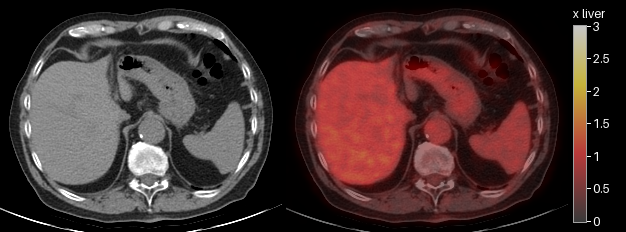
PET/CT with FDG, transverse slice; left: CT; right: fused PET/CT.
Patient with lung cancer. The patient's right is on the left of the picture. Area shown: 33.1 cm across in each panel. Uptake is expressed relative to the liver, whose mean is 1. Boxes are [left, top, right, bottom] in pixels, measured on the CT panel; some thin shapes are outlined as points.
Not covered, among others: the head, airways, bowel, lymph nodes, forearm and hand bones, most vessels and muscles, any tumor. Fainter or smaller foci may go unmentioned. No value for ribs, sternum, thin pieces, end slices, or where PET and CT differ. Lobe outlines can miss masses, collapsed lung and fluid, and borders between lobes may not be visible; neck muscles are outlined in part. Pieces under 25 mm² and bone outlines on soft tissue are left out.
Abdominal level.
Structures:
- Liver: [31, 57, 122, 184] and [119, 77, 131, 99]; here 1.0 times the whole liver's mean
- Upper lobe of the left lung: [216, 40, 228, 52]
- Spleen: [183, 102, 243, 174]; about 0.8 x liver
- Stomach with its contents: [116, 54, 195, 126]; about 0.8 x liver
- Aorta: [138, 118, 164, 143]; about 0.8 x liver
- IVC: [116, 111, 128, 122]
- Left paraspinal muscles: [154, 193, 197, 211]; about 0.3 x liver
- Right paraspinal muscles: [92, 192, 143, 211]; about 0.3 x liver
- Vertebrae (parts of two levels): [129, 143, 167, 175] and [131, 180, 136, 183] and outline 162,182 166,182 167,186 157,190 151,197 149,204 146,196 130,185 142,184 150,187 155,183 160,184
- Right ribs: [33, 60, 42, 75] and [24, 95, 29, 109] and [25, 122, 29, 136] and [32, 153, 41, 169] and [59, 190, 84, 200]
- Left ribs: [242, 65, 249, 77] and [251, 90, 256, 102] and [252, 118, 256, 132] and [236, 152, 248, 171] and [193, 190, 217, 197]